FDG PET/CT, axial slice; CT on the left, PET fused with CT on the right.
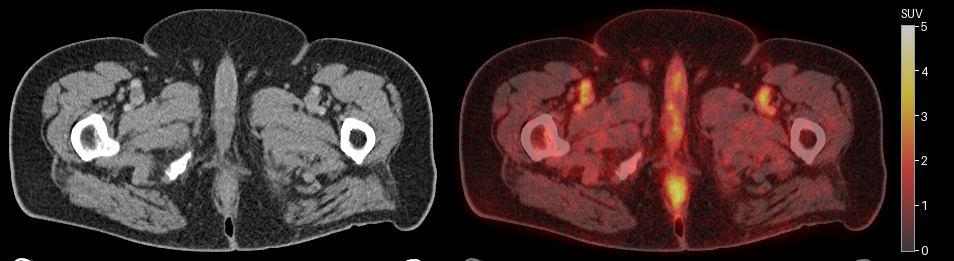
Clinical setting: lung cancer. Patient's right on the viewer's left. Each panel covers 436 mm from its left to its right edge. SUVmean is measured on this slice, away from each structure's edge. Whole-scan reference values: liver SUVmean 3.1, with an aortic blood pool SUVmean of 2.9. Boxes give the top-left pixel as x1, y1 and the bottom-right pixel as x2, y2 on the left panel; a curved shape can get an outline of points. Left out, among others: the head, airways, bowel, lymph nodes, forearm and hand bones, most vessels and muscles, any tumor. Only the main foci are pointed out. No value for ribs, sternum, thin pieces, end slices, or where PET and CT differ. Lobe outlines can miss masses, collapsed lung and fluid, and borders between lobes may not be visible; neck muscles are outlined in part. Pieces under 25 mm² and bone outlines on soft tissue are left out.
Pelvis.
Left gluteus maximus x1=289 y1=175 x2=389 y2=221: SUVmean 0.7. Right gluteus maximus, x1=62 y1=171 x2=181 y2=230, SUVmean 0.7. Right inferior pubic (ischiopubic) ramus and ischium: x1=166 y1=152 x2=190 y2=179. Left femur, x1=340 y1=118 x2=375 y2=162, SUVmean 0.9. The right femur is at x1=71 y1=114 x2=118 y2=160, SUVmean 1.3.